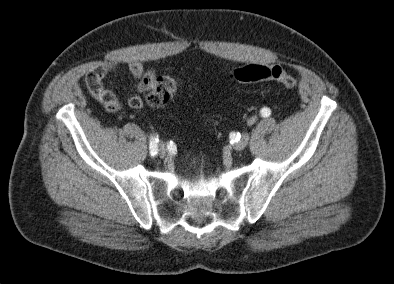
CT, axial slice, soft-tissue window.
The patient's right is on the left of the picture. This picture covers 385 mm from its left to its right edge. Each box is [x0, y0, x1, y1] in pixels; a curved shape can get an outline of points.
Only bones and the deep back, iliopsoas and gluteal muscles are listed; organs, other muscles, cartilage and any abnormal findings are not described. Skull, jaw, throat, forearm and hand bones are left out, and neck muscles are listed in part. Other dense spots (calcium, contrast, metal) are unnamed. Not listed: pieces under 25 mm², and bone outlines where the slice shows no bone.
Pelvic level.
[{"structure": "left ilium", "location": "outline 323,97 334,101 335,106 320,132 314,151 302,165 283,178 263,213 250,222 244,213 244,201 258,172 255,161 285,160 319,116"}, {"structure": "right ilium", "location": "outline 70,103 89,145 102,158 119,170 137,167 151,206 149,228 144,228 136,220 113,181 93,168 76,148 72,133 56,116 61,107"}, {"structure": "sacrum", "location": "[139, 163, 257, 237]"}, {"structure": "left deep back muscles", "location": "[207, 229, 229, 245]"}, {"structure": "right deep back muscles", "location": "[166, 227, 194, 246]"}, {"structure": "left gluteus maximus", "location": "[250, 206, 348, 248]"}, {"structure": "right gluteus maximus", "location": "[58, 212, 145, 249]"}, {"structure": "left gluteus medius", "location": "[269, 123, 355, 217]"}, {"structure": "right gluteus medius", "location": "[39, 133, 126, 219]"}, {"structure": "left gluteus minimus", "location": "outline 333,112 340,117 340,128 322,159 302,174 290,176 312,156"}, {"structure": "right gluteus minimus", "location": "outline 56,124 64,127 80,156 100,173 103,180 79,169 65,154 56,134"}, {"structure": "left iliopsoas", "location": "[250, 100, 320, 160]"}, {"structure": "right iliopsoas", "location": "[79, 115, 146, 168]"}]